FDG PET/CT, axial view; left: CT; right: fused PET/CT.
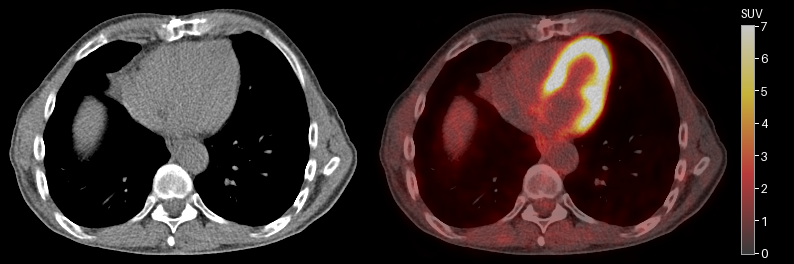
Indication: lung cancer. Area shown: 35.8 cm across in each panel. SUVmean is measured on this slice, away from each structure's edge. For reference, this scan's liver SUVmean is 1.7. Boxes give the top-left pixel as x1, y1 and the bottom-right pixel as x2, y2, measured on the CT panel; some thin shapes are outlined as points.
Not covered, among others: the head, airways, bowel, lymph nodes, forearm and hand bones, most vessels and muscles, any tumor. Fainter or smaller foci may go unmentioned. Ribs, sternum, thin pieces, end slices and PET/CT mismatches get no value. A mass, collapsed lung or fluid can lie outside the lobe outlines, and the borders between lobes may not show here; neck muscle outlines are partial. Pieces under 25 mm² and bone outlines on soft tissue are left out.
Lower chest and upper abdomen.
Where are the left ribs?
At x1=277 y1=43 x2=303 y2=85 and x1=309 y1=125 x2=316 y2=147 and x1=304 y1=160 x2=314 y2=181 and x1=294 y1=190 x2=306 y2=209 and x1=194 y1=195 x2=224 y2=222 and x1=253 y1=218 x2=288 y2=236.
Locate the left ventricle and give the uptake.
At x1=173 y1=48 x2=234 y2=122; SUVmean 3.2, above the liver.
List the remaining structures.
Left atrium: x1=165 y1=105 x2=201 y2=131; SUVmean 1.6, similar to the liver
Left upper lobe: x1=225 y1=32 x2=306 y2=128; SUVmean 0.4, well below the liver
Vertebrae (parts of three levels): x1=156 y1=165 x2=191 y2=187 and x1=161 y1=194 x2=178 y2=198 and x1=182 y1=205 x2=195 y2=215 and x1=155 y1=206 x2=164 y2=213 and x1=152 y1=212 x2=195 y2=231 and x1=169 y1=237 x2=174 y2=244
Sternum: x1=167 y1=19 x2=200 y2=39
Liver: x1=78 y1=103 x2=101 y2=141
Right ventricle: x1=142 y1=40 x2=209 y2=91; SUVmean 1.4, below the liver
Right lower lobe: x1=44 y1=94 x2=169 y2=227; SUVmean 0.6, well below the liver
Aorta: x1=178 y1=140 x2=209 y2=174; SUVmean 1.1, below the liver
Right deep back muscles: x1=121 y1=222 x2=166 y2=244; SUVmean 1.1
Right atrium: x1=116 y1=71 x2=168 y2=127; SUVmean 1.1, below the liver
Left lower lobe: x1=195 y1=109 x2=308 y2=225; SUVmean 0.4, well below the liver
Left scapula: x1=324 y1=158 x2=338 y2=174
Left deep back muscles: x1=178 y1=222 x2=234 y2=245; SUVmean 1.1
Right middle lobe: x1=56 y1=42 x2=140 y2=104; SUVmean 0.3, well below the liver
Right ribs: x1=76 y1=42 x2=98 y2=59 and x1=45 y1=95 x2=54 y2=118 and x1=35 y1=139 x2=44 y2=159 and x1=38 y1=172 x2=47 y2=198 and x1=133 y1=197 x2=153 y2=220 and x1=56 y1=214 x2=91 y2=238
Myocardium: outline 213,40 228,40 235,46 243,74 231,114 217,127 204,128 202,123 221,111 232,91 235,66 229,51 224,47 212,48 201,59 191,79 172,99 170,89 190,60; above SUV 7, the top of the scale